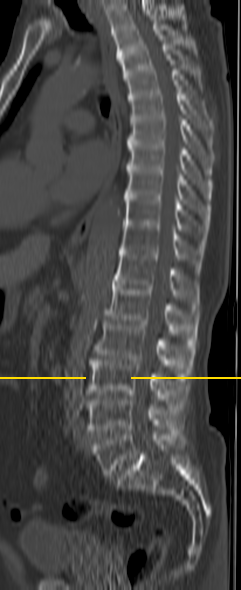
Sagittal CT along the spine; the yellow line, broken over the vertebra, marks the level of the next picture.
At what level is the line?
The slice is at L3.
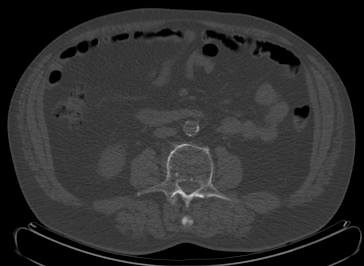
CT, axial slice, bone window.
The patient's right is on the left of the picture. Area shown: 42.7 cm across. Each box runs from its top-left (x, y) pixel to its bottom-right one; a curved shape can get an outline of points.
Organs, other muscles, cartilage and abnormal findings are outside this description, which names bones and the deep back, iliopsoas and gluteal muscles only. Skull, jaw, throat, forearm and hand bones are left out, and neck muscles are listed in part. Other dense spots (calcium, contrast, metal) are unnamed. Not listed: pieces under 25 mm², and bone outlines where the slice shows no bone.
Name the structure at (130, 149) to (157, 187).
Right psoas muscle.
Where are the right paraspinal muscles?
At (119, 200) to (180, 236).
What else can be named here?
L3: (137, 144) to (228, 206)
Part of L2: (182, 218) to (191, 224)
Left paraspinal muscles: (192, 200) to (249, 235)
Left psoas muscle: (216, 149) to (240, 189)